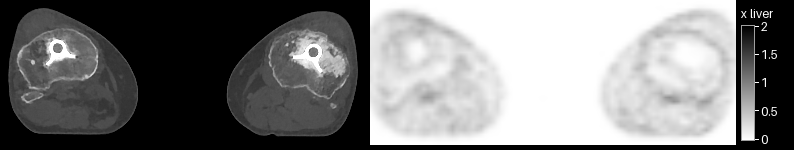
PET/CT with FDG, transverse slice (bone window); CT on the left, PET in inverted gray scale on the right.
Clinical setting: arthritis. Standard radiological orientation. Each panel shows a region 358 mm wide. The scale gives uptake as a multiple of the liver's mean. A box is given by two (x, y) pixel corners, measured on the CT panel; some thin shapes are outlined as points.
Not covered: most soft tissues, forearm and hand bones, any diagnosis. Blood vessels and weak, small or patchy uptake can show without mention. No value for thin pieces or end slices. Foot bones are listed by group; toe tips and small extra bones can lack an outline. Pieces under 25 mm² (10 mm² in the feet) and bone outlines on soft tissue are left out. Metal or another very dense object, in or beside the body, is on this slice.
At or near the knees.
Outlined structures:
Left fibula: (328, 101)-(337, 109)
Right fibula: (20, 87)-(44, 103)
Left tibia: (269, 29)-(348, 100); mean uptake 0.2 times the liver's
Right tibia: (17, 29)-(98, 91); mean uptake 0.2 times the liver's